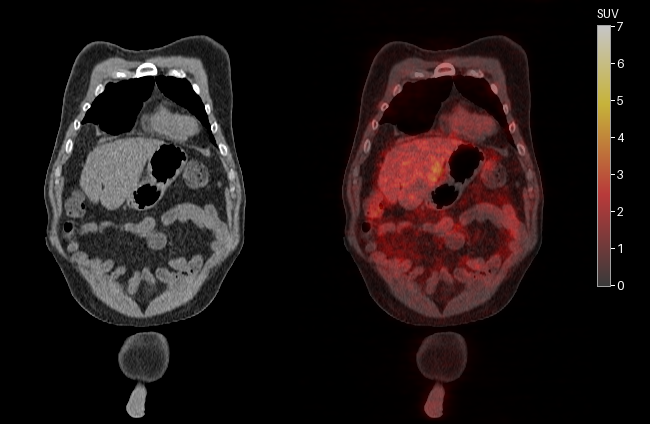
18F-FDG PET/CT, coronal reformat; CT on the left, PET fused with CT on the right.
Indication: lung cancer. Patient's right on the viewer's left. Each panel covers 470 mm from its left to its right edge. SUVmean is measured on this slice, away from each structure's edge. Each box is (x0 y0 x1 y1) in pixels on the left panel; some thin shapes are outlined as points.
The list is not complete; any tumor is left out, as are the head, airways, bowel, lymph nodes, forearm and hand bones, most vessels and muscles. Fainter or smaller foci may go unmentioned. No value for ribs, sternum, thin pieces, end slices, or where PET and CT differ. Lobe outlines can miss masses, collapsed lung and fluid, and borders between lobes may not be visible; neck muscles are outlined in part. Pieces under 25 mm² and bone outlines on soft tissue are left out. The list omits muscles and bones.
The plane lies in the front part of the trunk.
Structures:
- Liver: (79 139 164 209); mean SUV 2.1
- Middle lobe of the right lung: (82 96 146 134); mean SUV 0.3, well below the liver
- Upper lobe of the left lung: outline 156,77 184,79 189,84 193,93 202,103 210,132 194,113 172,98 167,97 161,91 157,85 and (211 137 214 143); mean SUV 0.3, well below the liver
- Upper lobe of the right lung: (100 77 153 97); mean SUV 0.3, well below the liver
- Stomach with its contents: (126 143 186 209); mean SUV 0.3, well below the liver
- Heart muscle: (181 116 198 134)
- Right ventricle: (146 105 186 140); mean SUV 1.3, below the liver